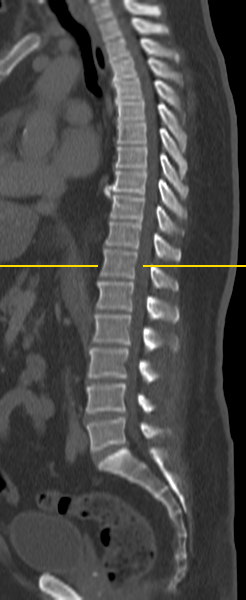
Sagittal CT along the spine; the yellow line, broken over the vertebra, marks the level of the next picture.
Level: T12.
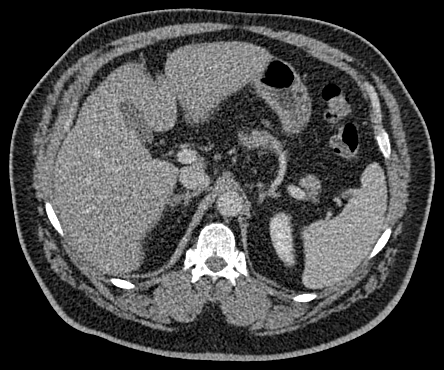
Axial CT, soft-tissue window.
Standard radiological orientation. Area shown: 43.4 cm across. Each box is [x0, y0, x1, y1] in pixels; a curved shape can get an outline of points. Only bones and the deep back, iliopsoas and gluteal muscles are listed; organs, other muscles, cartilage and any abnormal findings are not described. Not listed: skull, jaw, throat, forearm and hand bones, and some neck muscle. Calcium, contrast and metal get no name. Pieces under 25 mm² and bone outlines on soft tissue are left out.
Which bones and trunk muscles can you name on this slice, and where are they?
T12 vertebra: [192, 224, 237, 283]. Left 9th rib: [378, 133, 390, 157]. Left 10th rib at [369, 230, 390, 258]. Left 11th rib at [294, 295, 314, 300]. Left 12th rib: [235, 254, 247, 274]. Right 10th rib: [47, 204, 62, 235]. The right 11th rib is at [112, 279, 133, 288]. Right 12th rib: [185, 251, 194, 267]. The left deep back muscles are at [218, 281, 291, 326]. The right deep back muscles are at [126, 275, 207, 320].